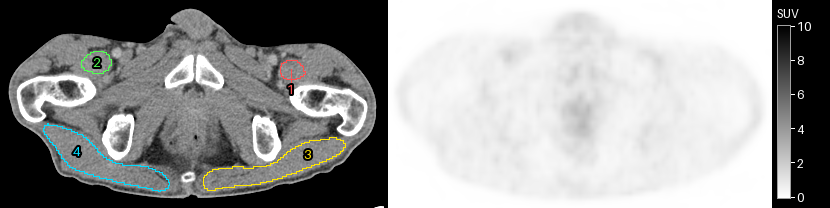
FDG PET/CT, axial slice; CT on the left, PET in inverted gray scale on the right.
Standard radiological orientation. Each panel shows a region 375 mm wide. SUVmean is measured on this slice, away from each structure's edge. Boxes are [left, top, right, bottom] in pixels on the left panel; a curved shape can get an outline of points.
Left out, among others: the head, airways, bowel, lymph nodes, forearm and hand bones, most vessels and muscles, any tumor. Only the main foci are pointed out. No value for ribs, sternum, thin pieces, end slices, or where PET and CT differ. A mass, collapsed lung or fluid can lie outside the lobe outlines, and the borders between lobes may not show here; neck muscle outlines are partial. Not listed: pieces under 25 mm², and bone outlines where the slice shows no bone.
The slice passes through the pelvis.
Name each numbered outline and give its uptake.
1: left iliopsoas, SUVmean 0.7
2: right iliopsoas, SUVmean 0.6
3: left gluteus maximus, SUVmean 0.6
4: right gluteus maximus, SUVmean 0.6
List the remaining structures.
Right femoral artery: [112, 48, 120, 56]
Left ischium: [252, 115, 280, 161]; SUVmean 0.9
Left pubic bone: [196, 54, 223, 90]; SUVmean 1.3
Right ischium: [103, 114, 134, 159]; SUVmean 0.8
Right pubic bone: [164, 54, 192, 88]; SUVmean 1.4
Coccyx or lowest sacrum: [181, 172, 194, 181]
Left femur: [289, 84, 366, 135]; SUVmean 0.4
Right femur: [17, 75, 96, 122]; SUVmean 0.4